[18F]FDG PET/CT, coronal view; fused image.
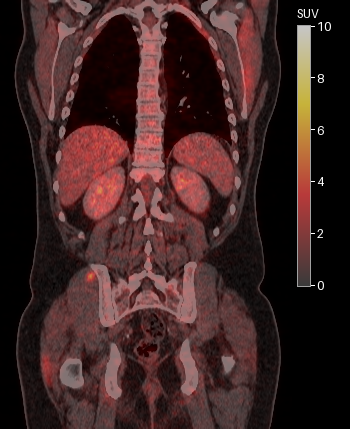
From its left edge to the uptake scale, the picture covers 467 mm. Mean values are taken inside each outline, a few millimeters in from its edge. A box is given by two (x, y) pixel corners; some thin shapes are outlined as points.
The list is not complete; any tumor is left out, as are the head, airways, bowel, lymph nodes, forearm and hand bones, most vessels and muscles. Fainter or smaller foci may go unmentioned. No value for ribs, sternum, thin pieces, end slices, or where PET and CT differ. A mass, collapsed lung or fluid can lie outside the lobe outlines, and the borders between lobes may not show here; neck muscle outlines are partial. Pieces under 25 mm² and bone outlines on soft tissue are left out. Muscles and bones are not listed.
The plane lies in the back part of the trunk.
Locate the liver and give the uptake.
At (59, 126)-(127, 205); SUVmean 2.6 away from the focus.
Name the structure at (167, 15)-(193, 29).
Left upper lobe.
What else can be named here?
Right upper lobe: (79, 17)-(137, 87); SUVmean 0.6
Right kidney: (83, 167)-(124, 218); SUVmean 2.9
Right lower lobe: (65, 67)-(136, 151); SUVmean 0.5
Spleen: (173, 133)-(232, 196); SUVmean 2.2
Left lower lobe: (163, 26)-(229, 156); SUVmean 0.6
Left kidney: (171, 165)-(209, 211); SUVmean 2.5
Increased uptake in or close to the left kidney lies at (177, 185)-(179, 188) and (180, 178)-(186, 183); brightest of these: peak SUV 5.0 in this picture. Increased uptake in or close to the right kidney lies at (97, 187)-(101, 194), (107, 185)-(110, 186) and (110, 187)-(114, 192); brightest of these: peak SUV 5.1 in this picture.
Focal uptake in the right gluteus medius, at (88, 274)-(92, 278): peak SUV 5.1 in this picture. There is a focus of increased uptake over the liver (peak SUV 4.4 in this picture), at (110, 159)-(113, 162). A focus of increased uptake lies at the level of the chest, 16 cm left of the midline, next to the left scapula, at (245, 79)-(248, 83); peak SUV 3.7 in this picture.